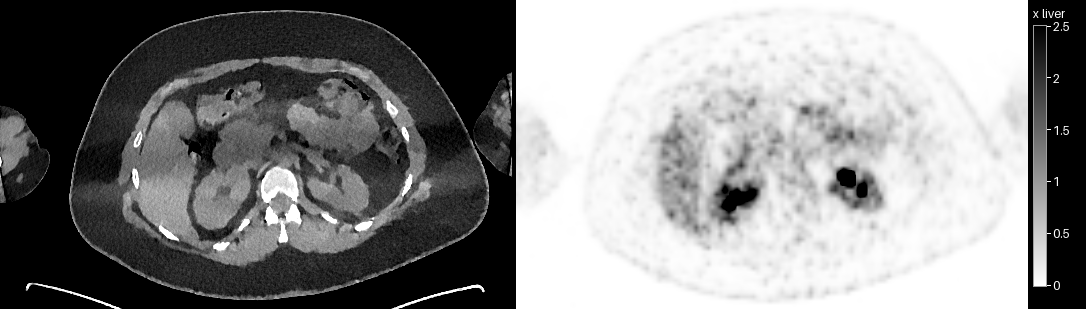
18F-FDG PET/CT, transverse slice; left: CT; right: PET, darker meaning more uptake.
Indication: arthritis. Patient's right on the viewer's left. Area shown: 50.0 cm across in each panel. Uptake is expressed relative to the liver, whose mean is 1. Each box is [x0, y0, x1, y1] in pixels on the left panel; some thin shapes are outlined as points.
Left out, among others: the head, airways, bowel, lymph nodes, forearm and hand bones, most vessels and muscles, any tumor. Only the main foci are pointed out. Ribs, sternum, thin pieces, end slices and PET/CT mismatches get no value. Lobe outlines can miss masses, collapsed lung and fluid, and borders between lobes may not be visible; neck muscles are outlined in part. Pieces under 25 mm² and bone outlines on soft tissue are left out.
Abdominal level.
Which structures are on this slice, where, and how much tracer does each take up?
On this slice:
- Gallbladder: [173, 102, 192, 136]; mean uptake 0.5 times the liver's
- Left kidney: [308, 165, 369, 211]; mean uptake 1.4 times the liver's
- Right kidney: [192, 171, 249, 228]; mean uptake 1.8 times the liver's
- Liver: [141, 166, 194, 239] and [146, 102, 183, 148]; here 0.9 times the whole liver's mean
- Pancreas: [236, 128, 269, 154]; mean uptake 0.8 times the liver's
- Aorta: [276, 149, 292, 165]; mean uptake 0.8 times the liver's
- Inferior vena cava: [245, 155, 261, 167]
- Left deep back muscles: [291, 216, 348, 251]; mean uptake 0.1 times the liver's
- Right deep back muscles: [224, 223, 276, 262]; mean uptake 0.1 times the liver's
- Vertebrae (parts of two levels): [262, 168, 301, 225] and [287, 212, 294, 219] and [270, 214, 275, 223] and [279, 229, 287, 242]; mean uptake 0.6 times the liver's
- Right ribs: [134, 132, 140, 148] and [132, 170, 137, 189] and [239, 219, 249, 228] and [160, 226, 179, 240] and [214, 242, 228, 249]
- Left ribs: [386, 101, 397, 114] and [403, 129, 408, 142] and [401, 176, 411, 195] and [321, 213, 336, 222] and [355, 221, 371, 231]
On PET there is increased uptake at [321, 168, 339, 187] and [340, 180, 351, 197], in or next to the left kidney (highest among them: peak over 2.5 x liver, where the scale ends). On PET there is increased uptake at [204, 185, 241, 213], in or next to the right kidney (peak over 2.5 x liver, where the scale ends).